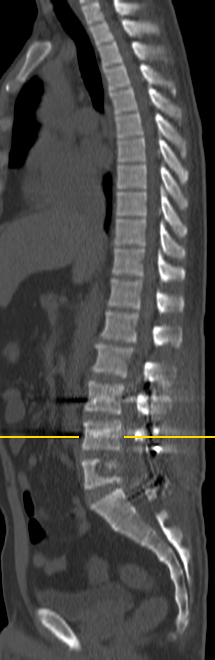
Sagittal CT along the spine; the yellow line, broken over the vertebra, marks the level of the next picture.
Level: L4.
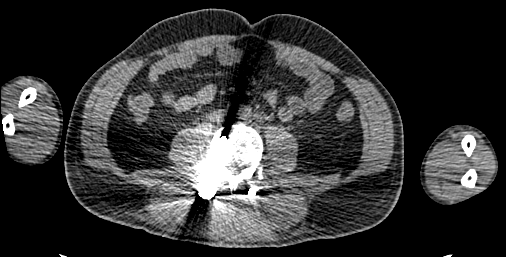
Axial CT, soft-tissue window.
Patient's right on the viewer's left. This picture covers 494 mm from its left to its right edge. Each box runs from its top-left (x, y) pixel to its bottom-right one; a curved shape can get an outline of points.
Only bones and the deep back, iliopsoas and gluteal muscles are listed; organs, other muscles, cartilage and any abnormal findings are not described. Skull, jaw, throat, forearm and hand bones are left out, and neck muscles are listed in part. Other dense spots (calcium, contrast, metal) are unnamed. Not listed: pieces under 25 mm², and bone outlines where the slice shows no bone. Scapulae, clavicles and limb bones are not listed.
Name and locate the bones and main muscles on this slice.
[{"structure": "L4", "location": "(192, 124) to (261, 189)"}, {"structure": "left paraspinal muscles", "location": "(235, 188) to (302, 236)"}, {"structure": "right paraspinal muscles", "location": "(154, 194) to (228, 233)"}, {"structure": "left psoas muscle", "location": "(264, 127) to (296, 169)"}, {"structure": "right psoas muscle", "location": "(172, 125) to (210, 163)"}]